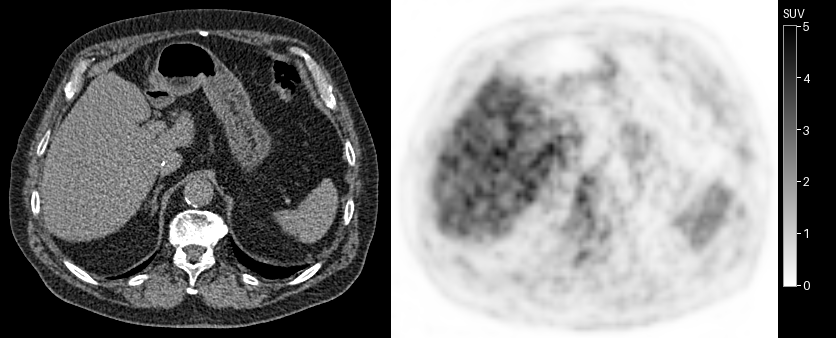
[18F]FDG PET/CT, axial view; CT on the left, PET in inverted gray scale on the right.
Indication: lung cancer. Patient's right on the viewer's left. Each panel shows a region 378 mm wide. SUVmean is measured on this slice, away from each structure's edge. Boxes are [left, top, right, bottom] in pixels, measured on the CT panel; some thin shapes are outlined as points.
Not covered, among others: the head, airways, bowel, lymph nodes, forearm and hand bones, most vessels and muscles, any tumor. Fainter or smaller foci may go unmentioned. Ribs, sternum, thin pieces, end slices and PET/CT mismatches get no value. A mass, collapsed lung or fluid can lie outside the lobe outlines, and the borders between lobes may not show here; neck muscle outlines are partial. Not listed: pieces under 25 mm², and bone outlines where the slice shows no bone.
Level of the lung bases and upper abdomen.
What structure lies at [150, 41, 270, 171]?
Stomach, SUVmean 1.0.
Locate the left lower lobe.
Outline 234,247 256,263 280,269 299,269 282,277 266,277 261,272 243,265.
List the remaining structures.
Portal and splenic vein: [137, 121, 167, 138]; SUVmean 2.3
Right adrenal gland: [148, 184, 162, 215]
Left ribs: [345, 139, 353, 163] and [345, 199, 353, 223] and [291, 263, 321, 283] and [243, 275, 258, 283]
Aorta: [183, 176, 213, 206]; SUVmean 2.4
Right lower lobe: [126, 263, 147, 274]
Right deep back muscles: [128, 270, 184, 305]; SUVmean 0.8
Left deep back muscles: [200, 270, 258, 305]; SUVmean 0.8
Inferior vena cava: [159, 152, 181, 175]; SUVmean 2.4
Spleen: [274, 179, 338, 243]; SUVmean 2.0
Vertebrae (parts of two levels): [170, 210, 224, 259] and outline 176,260 184,260 193,266 203,261 213,261 209,268 202,269 196,275 193,283 196,292 186,291 190,286 190,275 174,263; SUVmean 2.0
Liver: [42, 72, 193, 240]; SUVmean 3.0
Right ribs: [37, 130, 48, 154] and [33, 190, 38, 212] and [63, 261, 96, 283] and [128, 275, 146, 285]